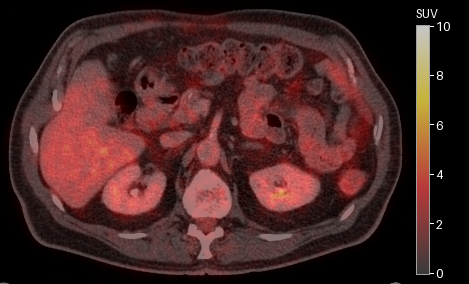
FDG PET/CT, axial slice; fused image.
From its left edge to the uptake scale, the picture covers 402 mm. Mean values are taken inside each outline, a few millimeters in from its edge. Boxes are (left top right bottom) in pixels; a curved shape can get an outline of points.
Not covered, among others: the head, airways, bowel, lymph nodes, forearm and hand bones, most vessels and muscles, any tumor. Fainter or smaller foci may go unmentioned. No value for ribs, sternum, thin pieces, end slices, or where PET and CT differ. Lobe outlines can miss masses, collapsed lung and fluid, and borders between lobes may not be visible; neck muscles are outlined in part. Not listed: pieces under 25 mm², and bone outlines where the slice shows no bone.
Abdomen.
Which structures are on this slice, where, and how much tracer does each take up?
| Structure | Location | Uptake |
|---|---|---|
| left adrenal gland | (243 141 262 148) | - |
| left kidney | (249 164 319 211) | SUVmean 3.1, similar to the liver |
| right kidney | (103 164 165 214) | SUVmean 3.0, similar to the liver |
| liver | (40 60 145 206) and (109 55 114 60) | SUVmean 2.8 |
| pancreas | (170 89 199 122) | SUVmean 1.9, below the liver |
| stomach | (135 70 171 100) | SUVmean 1.3, below the liver |
| aorta | (197 140 220 165) | SUVmean 2.0, below the liver |
| inferior vena cava | (160 130 186 146) | SUVmean 2.0, below the liver |
| portal and splenic vein | (195 103 202 111) | - |
| left deep back muscles | (214 234 280 260) | SUVmean 0.8 |
| right deep back muscles | (126 232 197 260) | SUVmean 0.8 |
| right psoas | (174 203 180 213) | - |
| vertebrae (parts of two levels) | (183 175 231 217) and (187 224 196 234) and (217 227 222 236) and (190 231 219 257) | SUVmean 2.2 |
| right ribs | (53 90 60 109) and (30 126 37 151) and (52 195 62 209) and (118 234 143 237) | - |
| left ribs | (374 117 382 139) and (341 204 354 219) and (261 234 291 239) | - |
On PET there is increased uptake at (272 190 287 200), in or next to the left kidney (peak SUV 5.5 in this picture).